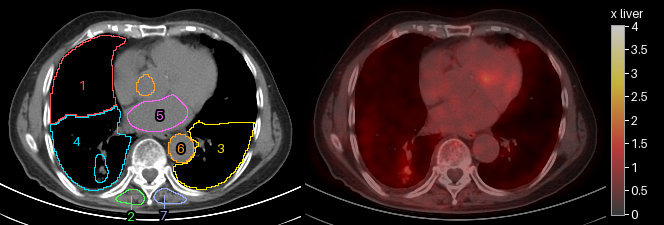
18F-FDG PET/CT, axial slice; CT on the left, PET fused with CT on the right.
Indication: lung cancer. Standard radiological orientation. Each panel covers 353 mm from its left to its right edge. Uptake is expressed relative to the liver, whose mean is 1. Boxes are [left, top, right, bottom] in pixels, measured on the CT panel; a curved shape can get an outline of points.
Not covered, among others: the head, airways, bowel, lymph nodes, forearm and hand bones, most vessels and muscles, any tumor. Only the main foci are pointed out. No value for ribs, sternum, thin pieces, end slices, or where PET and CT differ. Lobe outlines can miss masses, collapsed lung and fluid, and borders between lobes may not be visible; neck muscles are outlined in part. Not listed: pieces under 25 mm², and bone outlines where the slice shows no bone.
The slice passes through the chest.
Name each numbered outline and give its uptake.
1: right middle lobe, mean uptake 0.5 times the liver's
2: right deep back muscles, mean uptake 0.6 times the liver's
3: left lower lobe, mean uptake 0.4 times the liver's
4: right lower lobe, mean uptake 0.7 times the liver's
5: left atrium, mean uptake 0.8 times the liver's
6: aorta, mean uptake 0.7 times the liver's
7: left deep back muscles, mean uptake 0.5 times the liver's
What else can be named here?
Left upper lobe: [199, 36, 256, 123]; mean uptake 0.3 times the liver's
Myocardium: [167, 52, 218, 113]; mean uptake 1.3 times the liver's
Right atrium: [113, 56, 136, 104]; mean uptake 0.8 times the liver's
Left ventricle: [166, 65, 206, 107]
Right ventricle: [132, 40, 192, 75]; mean uptake 0.7 times the liver's
Right scapula: [27, 135, 35, 148]
Sternum: [139, 25, 166, 36]
Vertebrae (parts of two levels): [132, 139, 165, 183] and [140, 183, 160, 197]; mean uptake 0.8 times the liver's
Right ribs: [75, 33, 90, 44] and [43, 68, 52, 92] and [44, 106, 49, 126] and [45, 135, 53, 161] and outline 128,169 131,170 132,177 126,186 113,195 102,196 121,183 126,177 and [58, 173, 81, 195]
Left ribs: [244, 55, 255, 75] and [256, 89, 262, 107] and [254, 119, 259, 138] and [226, 152, 251, 186] and outline 168,167 177,182 183,187 198,193 196,195 190,195 176,189 166,177
Focal uptake in the chest, right of the midline, at [97, 166, 105, 178]: peak uptake 1.6 times the liver's mean.